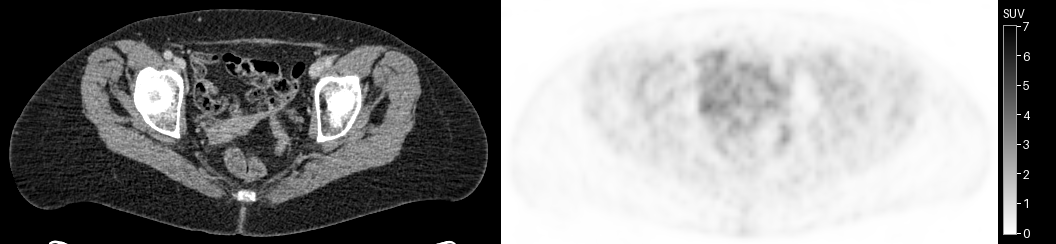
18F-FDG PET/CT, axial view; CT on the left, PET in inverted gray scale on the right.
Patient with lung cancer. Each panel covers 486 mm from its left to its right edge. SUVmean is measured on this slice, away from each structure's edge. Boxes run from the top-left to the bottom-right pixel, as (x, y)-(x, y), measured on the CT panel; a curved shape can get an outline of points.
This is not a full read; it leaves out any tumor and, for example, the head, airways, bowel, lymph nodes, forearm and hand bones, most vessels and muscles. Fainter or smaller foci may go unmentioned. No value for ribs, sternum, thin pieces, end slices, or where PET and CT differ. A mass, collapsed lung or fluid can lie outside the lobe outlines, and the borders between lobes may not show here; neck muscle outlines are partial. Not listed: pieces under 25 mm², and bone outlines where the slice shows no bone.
The slice passes through the pelvis.
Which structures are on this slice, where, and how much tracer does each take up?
Outlined structures:
Left external iliac or femoral artery: (324, 56)-(332, 66)
Right external iliac or femoral artery: (164, 50)-(172, 58)
Left external iliac or femoral vein: (309, 61)-(323, 77)
Right external iliac or femoral vein: (173, 56)-(185, 68)
Left gluteus maximus: outline (398, 129) (406, 129) (405, 137) (397, 154) (388, 160) (355, 169) (298, 197) (278, 202) (272, 199) (270, 193) (278, 184) (318, 159); SUVmean 0.6
Right gluteus maximus: outline (96, 121) (123, 127) (171, 150) (214, 180) (220, 187) (220, 194) (209, 195) (176, 182) (148, 163) (110, 148) (99, 134); SUVmean 0.7
Left gluteus medius: (367, 72)-(415, 135); SUVmean 0.9
Right gluteus medius: (81, 63)-(120, 123); SUVmean 0.8
Left gluteus minimus: outline (378, 69) (385, 70) (388, 78) (385, 92) (368, 122) (352, 132) (359, 112) (375, 88) (373, 75); SUVmean 0.8
Right gluteus minimus: outline (113, 64) (118, 66) (121, 85) (131, 96) (144, 125) (136, 122) (110, 89) (109, 72); SUVmean 0.8
Left iliopsoas: (329, 49)-(374, 74); SUVmean 0.8
Right iliopsoas: (127, 44)-(171, 68); SUVmean 0.9
Left ilium and acetabulum: (315, 75)-(362, 142); SUVmean 1.1
Right ilium and acetabulum: (135, 67)-(183, 137); SUVmean 1.0
Coccyx or lowest sacrum: (236, 190)-(255, 200)